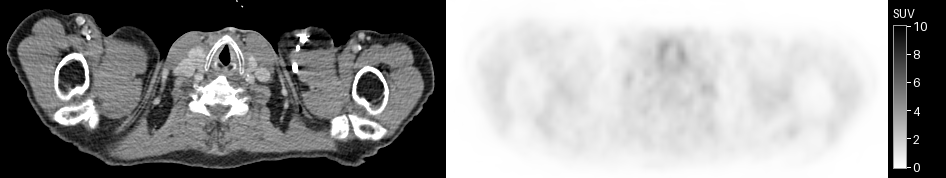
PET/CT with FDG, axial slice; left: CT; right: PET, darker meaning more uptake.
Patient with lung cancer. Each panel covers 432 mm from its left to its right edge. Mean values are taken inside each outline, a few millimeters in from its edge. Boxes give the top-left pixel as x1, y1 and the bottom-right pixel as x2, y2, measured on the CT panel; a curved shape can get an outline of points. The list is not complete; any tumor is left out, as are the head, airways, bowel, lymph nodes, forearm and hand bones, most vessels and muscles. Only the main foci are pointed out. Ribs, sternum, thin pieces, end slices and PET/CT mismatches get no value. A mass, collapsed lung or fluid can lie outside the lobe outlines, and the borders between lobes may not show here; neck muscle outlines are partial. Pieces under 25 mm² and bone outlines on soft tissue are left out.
Level of the lower cervical spine.
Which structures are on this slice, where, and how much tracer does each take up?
Left lobe of the thyroid at x1=247 y1=57 x2=255 y2=72. Right lobe of the thyroid at x1=191 y1=47 x2=204 y2=72. The left paraspinal muscles (part) are at x1=225 y1=119 x2=250 y2=145, mean SUV 1.3. Right paraspinal muscles (part) x1=180 y1=118 x2=206 y2=142: mean SUV 1.3. The left clavicle is at x1=331 y1=116 x2=348 y2=137, mean SUV 1.2. Right clavicle at x1=89 y1=108 x2=97 y2=126. Left humerus, x1=353 y1=66 x2=388 y2=115, mean SUV 0.4. Right humerus x1=54 y1=53 x2=88 y2=102: mean SUV 0.7. Left scapula, x1=349 y1=111 x2=384 y2=139, mean SUV 0.8. Right scapula, x1=55 y1=98 x2=92 y2=124, mean SUV 0.8. The cervical vertebrae (parts of two levels) are at x1=214 y1=76 x2=224 y2=82 and x1=190 y1=79 x2=247 y2=118, mean SUV 1.8.
There is a focus of increased uptake at the level of the lower neck, near the midline, in front of the spine (SUV up to 3.6 here), at x1=212 y1=41 x2=223 y2=67.